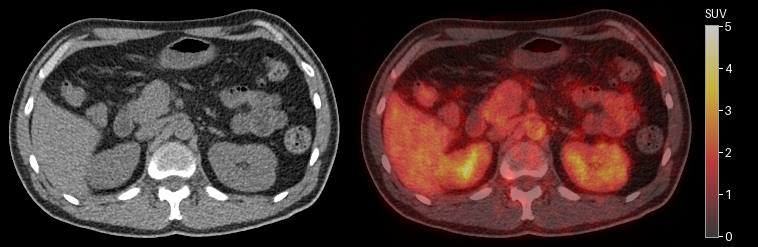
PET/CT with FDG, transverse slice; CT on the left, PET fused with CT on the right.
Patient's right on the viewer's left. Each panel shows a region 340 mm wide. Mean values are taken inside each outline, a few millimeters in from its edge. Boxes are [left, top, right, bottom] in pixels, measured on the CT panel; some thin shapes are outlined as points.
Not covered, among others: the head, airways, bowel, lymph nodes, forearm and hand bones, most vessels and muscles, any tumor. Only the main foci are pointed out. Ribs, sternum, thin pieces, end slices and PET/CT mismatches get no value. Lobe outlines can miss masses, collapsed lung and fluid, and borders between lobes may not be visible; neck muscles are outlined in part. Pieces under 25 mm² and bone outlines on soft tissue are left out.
Abdomen.
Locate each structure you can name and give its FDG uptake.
[{"structure": "left adrenal", "location": "[208, 126, 219, 133]"}, {"structure": "left kidney", "location": "[208, 142, 276, 191]", "uptake": "mean SUV 2.4, similar to the liver"}, {"structure": "right kidney", "location": "[87, 142, 139, 188]", "uptake": "mean SUV 2.7, above the liver"}, {"structure": "liver", "location": "[31, 92, 99, 195]", "uptake": "mean SUV 2.1"}, {"structure": "pancreas", "location": "[130, 80, 170, 122]", "uptake": "mean SUV 1.8, similar to the liver"}, {"structure": "stomach with its contents", "location": "[159, 37, 215, 68]", "uptake": "mean SUV 0.6, well below the liver"}, {"structure": "aorta", "location": "[174, 119, 193, 139]", "uptake": "mean SUV 2.2, similar to the liver"}, {"structure": "IVC", "location": "[136, 120, 159, 138]", "uptake": "mean SUV 1.7, below the liver"}, {"structure": "left paraspinal muscles", "location": "[182, 194, 264, 225]", "uptake": "mean SUV 0.6"}, {"structure": "right paraspinal muscles", "location": "[88, 196, 167, 227]", "uptake": "mean SUV 0.6"}, {"structure": "vertebra", "location": "[148, 165, 190, 178] and [158, 190, 187, 219]"}, {"structure": "right ribs", "location": "[25, 97, 32, 113] and [30, 156, 36, 171] and [117, 188, 139, 199] and [63, 194, 76, 202]"}, {"structure": "left ribs", "location": "[302, 62, 313, 74] and [314, 94, 320, 107] and [311, 148, 318, 164] and [206, 187, 227, 199] and [276, 192, 287, 201]"}]
Increased uptake in or close to the right kidney lies at [112, 166, 117, 173]; SUV up to 4.3 here.